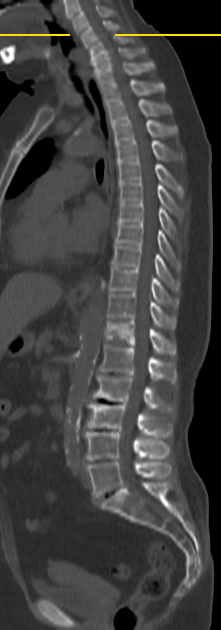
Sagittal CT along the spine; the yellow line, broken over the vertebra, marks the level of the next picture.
Level: C4.
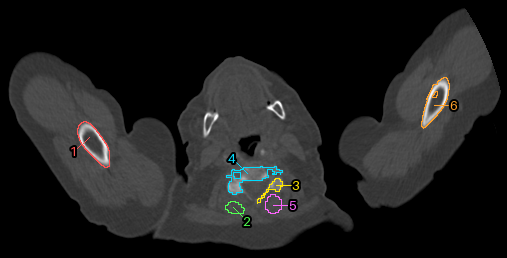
Transverse CT slice, bone window.
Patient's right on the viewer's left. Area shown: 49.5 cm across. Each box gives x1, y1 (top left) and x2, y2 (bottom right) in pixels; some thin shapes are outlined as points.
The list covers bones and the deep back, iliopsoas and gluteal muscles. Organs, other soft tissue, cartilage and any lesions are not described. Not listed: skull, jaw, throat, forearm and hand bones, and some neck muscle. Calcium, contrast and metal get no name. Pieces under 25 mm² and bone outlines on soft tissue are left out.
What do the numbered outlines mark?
1: right humerus
2: right deep back muscles (part)
3: C5 vertebra
4: C4 vertebra
5: left deep back muscles (part)
6: left humerus